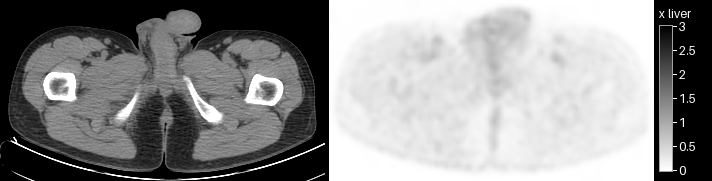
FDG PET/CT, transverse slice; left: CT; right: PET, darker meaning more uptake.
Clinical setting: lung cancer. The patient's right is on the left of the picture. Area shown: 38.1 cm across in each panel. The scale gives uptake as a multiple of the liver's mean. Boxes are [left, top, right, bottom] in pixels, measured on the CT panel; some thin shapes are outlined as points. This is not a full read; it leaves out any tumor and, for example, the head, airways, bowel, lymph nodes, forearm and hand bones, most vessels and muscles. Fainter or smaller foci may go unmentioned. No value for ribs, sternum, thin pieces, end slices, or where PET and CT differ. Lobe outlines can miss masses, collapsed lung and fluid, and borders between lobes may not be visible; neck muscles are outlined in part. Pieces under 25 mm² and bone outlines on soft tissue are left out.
Pelvic level.
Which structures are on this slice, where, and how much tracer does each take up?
The left gluteus maximus is at [196, 115, 280, 159], mean uptake 0.2 times the liver's. The right gluteus maximus is at [43, 108, 132, 156], mean uptake 0.3 times the liver's. Left inferior pubic (ischiopubic) ramus and ischium outline 184,77 189,79 198,96 221,114 220,122 212,123 201,115 183,80: mean uptake 0.2 times the liver's. The right inferior pubic (ischiopubic) ramus and ischium are at outline 137,93 137,99 128,116 120,122 117,121 117,114. Left femur, [245, 74, 283, 105], mean uptake 0.3 times the liver's. Right femur [43, 72, 76, 101]: mean uptake 0.4 times the liver's.